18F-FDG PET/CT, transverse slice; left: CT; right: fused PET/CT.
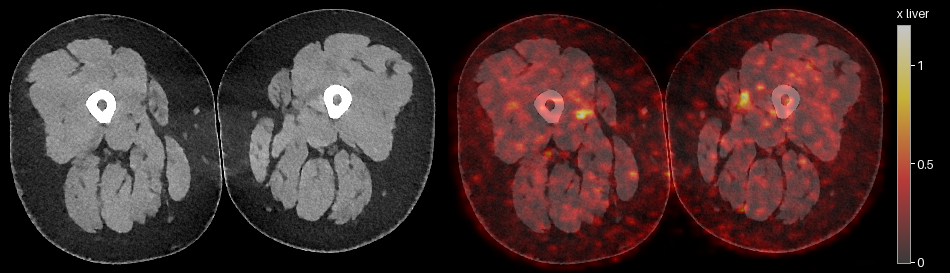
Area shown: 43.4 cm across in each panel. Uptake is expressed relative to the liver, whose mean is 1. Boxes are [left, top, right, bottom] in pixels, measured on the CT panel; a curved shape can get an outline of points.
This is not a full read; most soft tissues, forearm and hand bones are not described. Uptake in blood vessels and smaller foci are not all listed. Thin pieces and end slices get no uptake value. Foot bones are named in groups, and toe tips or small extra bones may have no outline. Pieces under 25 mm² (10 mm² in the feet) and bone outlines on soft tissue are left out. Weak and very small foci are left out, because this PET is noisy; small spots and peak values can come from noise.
The slice passes through the thighs.
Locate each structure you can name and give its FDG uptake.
On this slice:
- Left femur: [323, 82, 352, 117]; mean uptake 0.3 times the liver's
- Right femur: [87, 88, 117, 121]; mean uptake 0.3 times the liver's